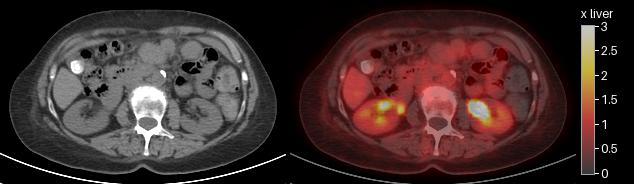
PET/CT with FDG, transverse slice; left: CT; right: fused PET/CT.
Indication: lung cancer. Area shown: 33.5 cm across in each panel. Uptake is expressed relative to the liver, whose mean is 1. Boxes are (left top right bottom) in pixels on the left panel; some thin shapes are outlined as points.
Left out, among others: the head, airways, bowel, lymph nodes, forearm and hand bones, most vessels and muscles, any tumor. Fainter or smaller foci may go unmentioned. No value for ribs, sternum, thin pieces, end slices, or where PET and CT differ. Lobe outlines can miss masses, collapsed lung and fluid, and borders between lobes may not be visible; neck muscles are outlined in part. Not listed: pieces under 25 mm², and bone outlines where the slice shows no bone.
Abdomen.
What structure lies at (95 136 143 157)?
Right paraspinal muscles, about 0.5 x liver.
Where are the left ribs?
At (243 73 246 81) and (240 102 244 115).
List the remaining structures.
Gallbladder: (75 57 80 63)
Vertebra: (131 87 172 154); about 0.8 x liver
Left psoas muscle: (168 102 178 127)
IVC: (123 75 142 88)
Left kidney: (181 98 222 132); about 1.2 x liver
Right psoas muscle: (116 102 128 125)
Left paraspinal muscles: (150 137 197 158); about 0.5 x liver
Aorta: (152 71 165 84)
Right rib: (48 100 55 116)
Right kidney: (63 100 108 134); about 1.2 x liver
Liver: (53 67 81 108); here 1.0 times the whole liver's mean
Increased uptake in or close to the left kidney lies at (178 100 199 122); peak above the display maximum of 3 x liver. Increased uptake in or close to the right kidney lies at (88 101 101 110) and (108 107 113 112); brightest of these: peak above the display maximum of 3 x liver.